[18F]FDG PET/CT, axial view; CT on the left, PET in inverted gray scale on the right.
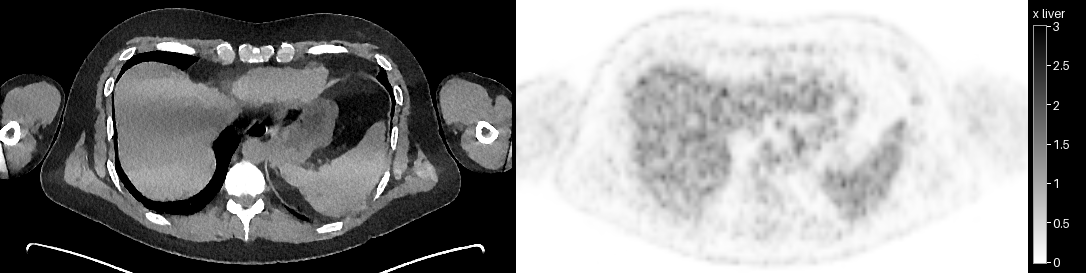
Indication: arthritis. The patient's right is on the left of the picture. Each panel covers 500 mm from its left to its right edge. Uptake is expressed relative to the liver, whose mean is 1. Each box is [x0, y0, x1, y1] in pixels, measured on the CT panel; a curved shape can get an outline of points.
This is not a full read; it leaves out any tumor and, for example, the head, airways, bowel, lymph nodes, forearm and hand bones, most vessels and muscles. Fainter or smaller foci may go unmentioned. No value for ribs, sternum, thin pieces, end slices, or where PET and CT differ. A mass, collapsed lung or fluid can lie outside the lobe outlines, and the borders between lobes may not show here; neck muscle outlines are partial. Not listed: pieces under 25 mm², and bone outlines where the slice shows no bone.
Lower chest and upper abdomen.
Outlined structures:
Liver: [113, 61, 237, 200]; here 1.0 times the whole liver's mean
Left lower lobe: [385, 83, 392, 90]
Right lower lobe: outline 230,127 237,134 238,143 229,158 223,182 214,197 191,214 159,214 146,208 116,173 115,158 129,185 152,203 191,200 215,177 218,168 216,141; mean uptake 0.3 times the liver's
Right middle lobe: [123, 51, 195, 68]
Left upper lobe: [379, 69, 389, 82]
Spleen: [282, 121, 386, 217]; mean uptake 0.9 times the liver's
Stomach: [272, 98, 338, 166]; mean uptake 0.7 times the liver's
Right ventricle: [232, 67, 325, 103]; mean uptake 0.8 times the liver's
Aorta: [242, 139, 266, 163]; mean uptake 0.8 times the liver's
Inferior vena cava: [216, 112, 235, 134]
Left deep back muscles: [251, 215, 308, 240]; mean uptake 0.3 times the liver's
Right deep back muscles: [181, 213, 242, 238]; mean uptake 0.2 times the liver's
Left humerus: [476, 121, 498, 143]; mean uptake 0.2 times the liver's
Right humerus: [0, 121, 20, 145]; mean uptake 0.2 times the liver's
Sternum: [241, 47, 270, 62]
Vertebrae (parts of two levels): [229, 163, 263, 189] and [245, 187, 255, 193] and [249, 198, 263, 208] and [227, 200, 240, 208] and outline 229,207 230,209 238,209 241,212 251,212 252,209 263,207 261,211 256,212 249,218 248,237 246,239 241,220 234,212 230,212 227,209
Right ribs: [155, 42, 172, 51] and [120, 49, 134, 60] and [104, 79, 113, 95] and [107, 118, 113, 140] and [107, 161, 120, 191] and [147, 213, 170, 225]
Left ribs: [377, 55, 391, 69] and [394, 87, 402, 104] and [391, 127, 397, 149] and [374, 173, 388, 200] and [317, 222, 340, 232]